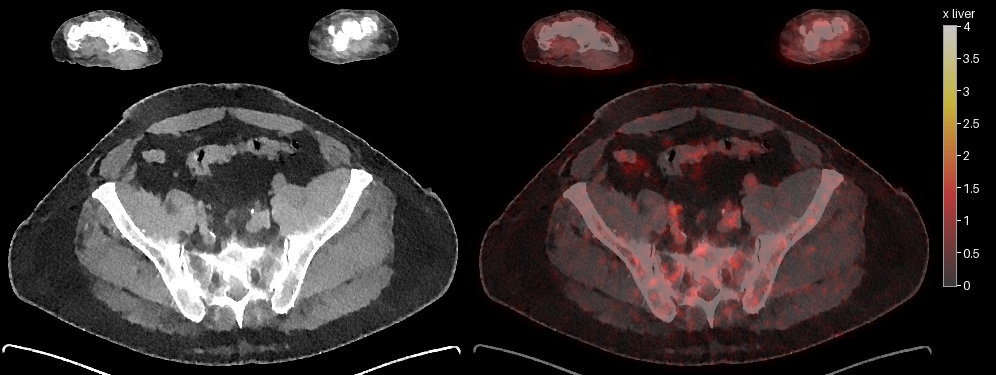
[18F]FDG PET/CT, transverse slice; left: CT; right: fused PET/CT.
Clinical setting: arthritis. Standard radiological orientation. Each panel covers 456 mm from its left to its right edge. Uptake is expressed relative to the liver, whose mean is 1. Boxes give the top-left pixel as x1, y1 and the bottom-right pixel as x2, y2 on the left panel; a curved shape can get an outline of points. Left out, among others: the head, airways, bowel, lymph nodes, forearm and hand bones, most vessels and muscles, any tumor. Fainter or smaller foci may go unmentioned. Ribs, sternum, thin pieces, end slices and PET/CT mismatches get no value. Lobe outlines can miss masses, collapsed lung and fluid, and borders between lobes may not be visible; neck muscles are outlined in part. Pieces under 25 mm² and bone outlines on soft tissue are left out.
Pelvic level.
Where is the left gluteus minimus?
Outline 366,186 370,186 371,196 364,213 353,227 343,231 358,197.
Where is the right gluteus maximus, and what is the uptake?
Outline 94,283 167,312 184,325 184,330 171,333 126,318 95,296 92,291; mean uptake 0.2 times the liver's.
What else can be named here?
Right iliac artery: x1=195 y1=202 x2=205 y2=214
Sacrum: x1=180 y1=242 x2=287 y2=324; mean uptake 0.6 times the liver's
Right ilium: outline 104,183 114,183 123,210 138,228 155,242 177,245 180,268 204,306 205,313 199,321 192,321 181,313 151,258 121,233 108,209 92,196 92,192; mean uptake 0.5 times the liver's
Left iliac vein: x1=252 y1=211 x2=270 y2=228; mean uptake 1.1 times the liver's
Right gluteus medius: x1=78 y1=217 x2=168 y2=302; mean uptake 0.2 times the liver's
Left iliopsoas: x1=271 y1=168 x2=351 y2=231; mean uptake 0.2 times the liver's
Right iliac vein: x1=197 y1=215 x2=208 y2=237
Right iliopsoas: x1=118 y1=185 x2=196 y2=242; mean uptake 0.3 times the liver's
Left gluteus maximus: x1=291 y1=271 x2=387 y2=325; mean uptake 0.2 times the liver's
Right gluteus minimus: x1=94 y1=205 x2=123 y2=241; mean uptake 0.2 times the liver's
Left iliac artery: x1=272 y1=174 x2=284 y2=188
Left deep back muscles: x1=246 y1=303 x2=271 y2=325; mean uptake 0.5 times the liver's
Left ilium: outline 352,169 368,172 371,181 357,197 345,224 314,252 293,305 284,313 278,313 272,308 271,299 288,264 289,237 310,231 325,221 351,187; mean uptake 0.5 times the liver's
Left gluteus medius: x1=305 y1=192 x2=390 y2=291; mean uptake 0.2 times the liver's
Right deep back muscles: x1=209 y1=306 x2=234 y2=328; mean uptake 0.3 times the liver's